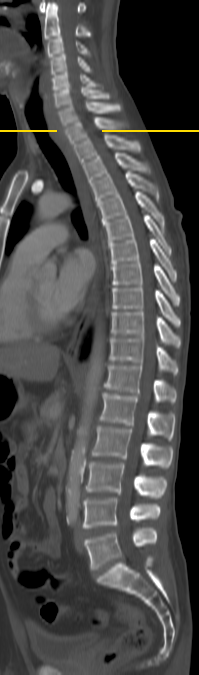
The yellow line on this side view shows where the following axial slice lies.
The line crosses the T1 vertebral body.
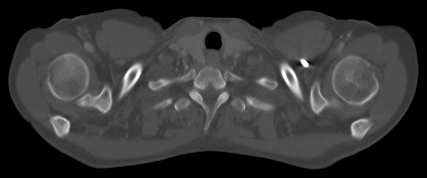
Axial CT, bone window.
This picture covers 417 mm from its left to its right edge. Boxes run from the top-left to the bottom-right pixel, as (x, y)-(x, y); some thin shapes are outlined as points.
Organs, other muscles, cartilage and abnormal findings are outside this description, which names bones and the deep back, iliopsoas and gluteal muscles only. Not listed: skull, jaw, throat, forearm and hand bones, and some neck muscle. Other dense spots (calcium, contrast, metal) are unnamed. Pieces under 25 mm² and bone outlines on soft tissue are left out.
T1 vertebra: (194, 68)-(225, 88) and outline (189, 91) (196, 91) (200, 94) (205, 104) (211, 109) (221, 92) (228, 94) (228, 98) (214, 111) (207, 130) (205, 130) (205, 108) (191, 98). Part of T2: (175, 99)-(190, 110) and (232, 99)-(245, 110). Left 1st rib: (256, 79)-(277, 88) and (230, 76)-(240, 80). Left 2nd rib at (243, 96)-(273, 110). The right 1st rib is at (149, 73)-(191, 90). Right 2nd rib: (155, 99)-(172, 107). Left clavicle at (280, 62)-(303, 100). Right clavicle at (119, 62)-(142, 98). The left humerus is at (332, 55)-(378, 106). The right humerus is at (46, 53)-(89, 101). The left scapula is at (309, 81)-(346, 114) and (350, 118)-(371, 138). Right scapula at (72, 85)-(112, 113) and (49, 115)-(69, 137). Left deep back muscles: (215, 106)-(244, 134). The right deep back muscles are at (174, 106)-(202, 131).